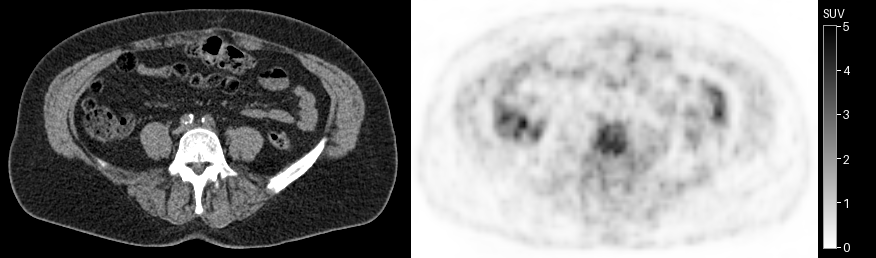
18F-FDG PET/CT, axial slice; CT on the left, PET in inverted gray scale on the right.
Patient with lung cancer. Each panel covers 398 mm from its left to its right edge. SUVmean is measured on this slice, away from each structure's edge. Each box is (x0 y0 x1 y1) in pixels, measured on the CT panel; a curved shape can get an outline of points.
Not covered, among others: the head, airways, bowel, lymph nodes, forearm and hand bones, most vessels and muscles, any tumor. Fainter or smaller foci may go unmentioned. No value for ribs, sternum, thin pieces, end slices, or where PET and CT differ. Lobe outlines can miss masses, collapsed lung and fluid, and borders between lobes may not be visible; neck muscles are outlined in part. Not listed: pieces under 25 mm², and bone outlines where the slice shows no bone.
Level of the iliac crests.
The left common iliac artery is at (201 115 214 126). The right common iliac artery is at (180 113 192 125). Left common iliac vein at (186 124 194 128). Right common iliac vein at (173 126 183 134). Left deep back muscles (206 181 263 225): SUVmean 1.0. The right deep back muscles are at (130 178 192 220), SUVmean 0.9. Left psoas, (227 127 260 158), SUVmean 1.4. The right psoas is at (141 123 172 157), SUVmean 1.0. The left ilium is at outline 323,138 325,142 319,155 302,174 277,192 267,188 269,179 303,158, SUVmean 1.1. The right ilium is at (95 158 106 168). The vertebra is at outline 197,129 216,135 226,165 236,173 223,175 218,171 216,178 206,178 200,192 200,212 195,211 197,198 193,184 186,178 184,180 179,171 170,172 169,169 177,157 181,138, SUVmean 3.0.